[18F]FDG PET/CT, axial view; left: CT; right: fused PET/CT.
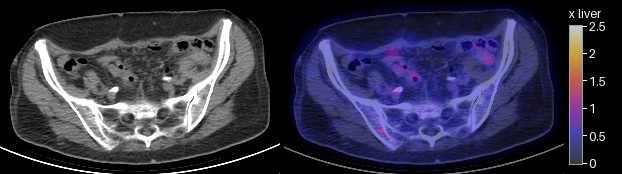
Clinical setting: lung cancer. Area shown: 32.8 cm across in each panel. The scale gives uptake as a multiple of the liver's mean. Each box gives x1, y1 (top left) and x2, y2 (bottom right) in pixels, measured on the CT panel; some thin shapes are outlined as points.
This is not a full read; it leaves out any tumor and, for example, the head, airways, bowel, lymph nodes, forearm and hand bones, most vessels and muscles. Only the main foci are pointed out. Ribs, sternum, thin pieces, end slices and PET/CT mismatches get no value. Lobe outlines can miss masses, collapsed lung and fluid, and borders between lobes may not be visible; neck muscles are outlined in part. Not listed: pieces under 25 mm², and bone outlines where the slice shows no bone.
Pelvic level.
| Structure | Location | Uptake |
|---|---|---|
| left iliac artery | x1=173 y1=70 x2=182 y2=77 | - |
| right iliac artery | x1=109 y1=84 x2=121 y2=93 | - |
| left iliac vein | x1=171 y1=78 x2=183 y2=85 | - |
| right iliac vein | x1=101 y1=89 x2=113 y2=97 | - |
| left deep back muscles | x1=152 y1=139 x2=172 y2=149 | - |
| right deep back muscles | x1=120 y1=140 x2=143 y2=151 | - |
| left gluteus maximus | outline 231,100 232,113 225,123 203,137 192,138 215,110 | mean uptake 0.2 times the liver's |
| right gluteus maximus | x1=48 y1=121 x2=96 y2=147 | mean uptake 0.3 times the liver's |
| left gluteus medius | outline 239,35 250,46 250,69 237,86 209,110 208,105 215,88 236,61 | mean uptake 0.3 times the liver's |
| right gluteus medius | outline 26,68 78,118 80,125 48,115 30,100 22,84 22,74 | mean uptake 0.3 times the liver's |
| left gluteus minimus | outline 231,29 235,29 237,32 233,60 226,72 219,77 228,59 229,33 | - |
| right gluteus minimus | x1=33 y1=54 x2=47 y2=85 | - |
| left iliopsoas | x1=178 y1=54 x2=218 y2=82 | mean uptake 0.3 times the liver's |
| right iliopsoas | x1=55 y1=72 x2=99 y2=97 | mean uptake 0.4 times the liver's |
| left ilium | outline 226,19 231,22 227,61 213,84 201,119 187,131 191,91 217,65 | mean uptake 0.5 times the liver's |
| right ilium | outline 40,40 44,40 52,72 60,86 71,96 94,103 103,133 111,140 112,148 105,148 88,132 68,102 49,84 35,49 35,44 | mean uptake 0.6 times the liver's |
| sacrum | x1=95 y1=93 x2=191 y2=146 | mean uptake 0.5 times the liver's |